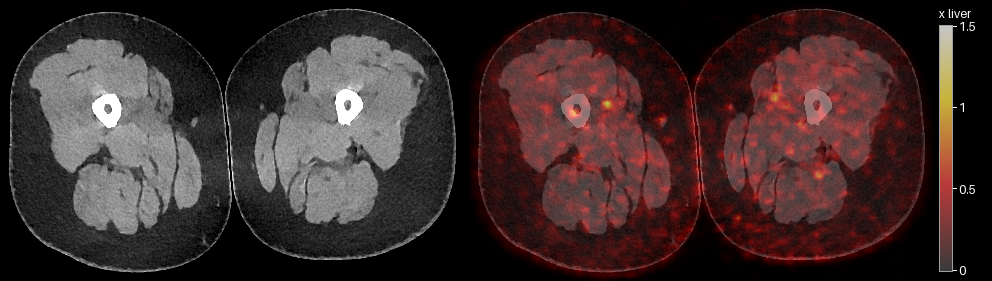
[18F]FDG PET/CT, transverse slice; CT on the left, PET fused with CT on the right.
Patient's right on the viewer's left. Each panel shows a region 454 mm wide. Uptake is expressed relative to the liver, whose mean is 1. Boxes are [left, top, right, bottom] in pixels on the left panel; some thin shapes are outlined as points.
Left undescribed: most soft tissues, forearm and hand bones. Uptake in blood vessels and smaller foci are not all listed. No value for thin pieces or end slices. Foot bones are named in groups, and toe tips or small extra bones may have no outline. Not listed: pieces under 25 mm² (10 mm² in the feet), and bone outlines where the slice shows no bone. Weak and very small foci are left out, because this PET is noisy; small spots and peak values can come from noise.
The slice passes through the thighs.
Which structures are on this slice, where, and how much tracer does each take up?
| Structure | Location | Uptake |
|---|---|---|
| left femur | [336, 88, 363, 122] | mean uptake 0.2 times the liver's |
| right femur | [92, 91, 122, 127] | mean uptake 0.3 times the liver's |